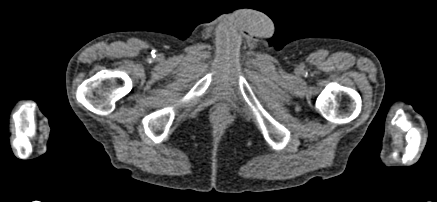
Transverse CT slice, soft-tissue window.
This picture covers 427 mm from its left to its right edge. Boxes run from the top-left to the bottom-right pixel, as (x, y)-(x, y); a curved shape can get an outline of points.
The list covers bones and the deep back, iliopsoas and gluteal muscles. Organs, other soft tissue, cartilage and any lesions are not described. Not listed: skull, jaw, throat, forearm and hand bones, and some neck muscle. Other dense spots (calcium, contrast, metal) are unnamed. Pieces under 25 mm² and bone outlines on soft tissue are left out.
Pelvic level.
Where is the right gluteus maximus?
At (109, 126)-(188, 173).
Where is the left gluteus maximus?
At (242, 133)-(342, 178).
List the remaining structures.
Right inferior pubic (ischiopubic) ramus: outline (207, 74) (211, 74) (211, 79) (203, 93) (189, 101) (182, 101) (190, 89)
Left inferior pubic (ischiopubic) ramus and ischium: outline (239, 76) (246, 80) (258, 104) (288, 129) (288, 141) (281, 149) (273, 149) (262, 133) (242, 96)
Right ischium: (142, 106)-(174, 142)
Right femur: (76, 70)-(131, 114)
Left femur: (315, 82)-(361, 123)
Right iliopsoas: (124, 62)-(141, 75)